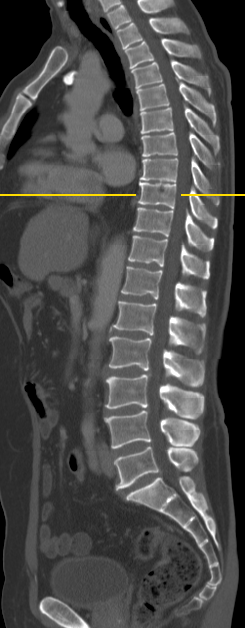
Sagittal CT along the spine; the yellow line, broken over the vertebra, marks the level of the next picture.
The line runs through the body of T9.
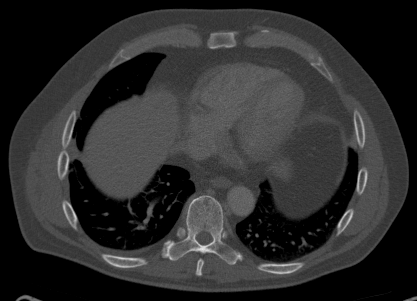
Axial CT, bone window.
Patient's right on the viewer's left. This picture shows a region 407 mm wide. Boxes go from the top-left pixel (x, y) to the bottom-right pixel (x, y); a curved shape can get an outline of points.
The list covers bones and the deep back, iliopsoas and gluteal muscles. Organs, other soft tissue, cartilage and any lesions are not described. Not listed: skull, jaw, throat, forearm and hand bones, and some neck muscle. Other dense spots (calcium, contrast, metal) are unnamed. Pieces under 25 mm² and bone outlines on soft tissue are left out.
[{"structure": "part of T8", "location": "(196, 259) to (203, 275)"}, {"structure": "T9 vertebra", "location": "(167, 196) to (238, 264)"}, {"structure": "left 5th rib", "location": "(312, 57) to (332, 82)"}, {"structure": "left 6th rib", "location": "(355, 111) to (364, 148)"}, {"structure": "left 7th rib", "location": "(356, 169) to (366, 195)"}, {"structure": "left 8th rib", "location": "(336, 209) to (352, 235)"}, {"structure": "left 9th rib", "location": "(258, 263) to (301, 273)"}, {"structure": "right 5th rib", "location": "(108, 51) to (129, 68)"}, {"structure": "right 6th rib", "location": "(62, 113) to (75, 147)"}, {"structure": "right 7th rib", "location": "(58, 151) to (69, 179)"}, {"structure": "right 8th rib", "location": "(64, 202) to (77, 230)"}, {"structure": "right 9th rib", "location": "(104, 256) to (147, 267) and (162, 241) to (174, 256) and (178, 228) to (185, 237)"}, {"structure": "sternum", "location": "(207, 34) to (237, 48)"}, {"structure": "left deep back muscles", "location": "(205, 257) to (254, 279)"}, {"structure": "right deep back muscles", "location": "(153, 256) to (195, 275)"}]